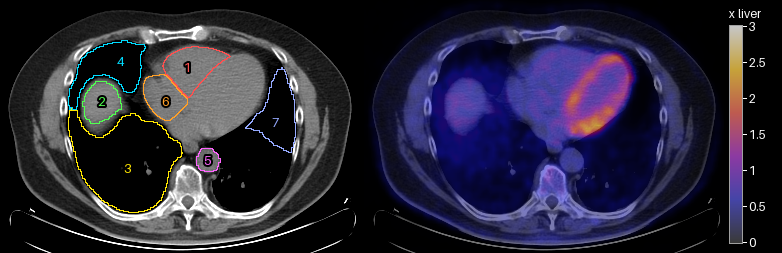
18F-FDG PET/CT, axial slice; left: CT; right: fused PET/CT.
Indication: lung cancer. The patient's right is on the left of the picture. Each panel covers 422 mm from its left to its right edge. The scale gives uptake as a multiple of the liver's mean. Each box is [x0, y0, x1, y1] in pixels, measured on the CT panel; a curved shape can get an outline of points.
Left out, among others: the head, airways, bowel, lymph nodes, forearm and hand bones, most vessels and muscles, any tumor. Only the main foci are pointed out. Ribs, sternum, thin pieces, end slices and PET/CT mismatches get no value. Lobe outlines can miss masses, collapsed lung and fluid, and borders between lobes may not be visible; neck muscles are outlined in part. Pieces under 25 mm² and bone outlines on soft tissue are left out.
Level of the lung bases and upper abdomen.
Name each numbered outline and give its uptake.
1: right ventricle, mean uptake 0.7 times the liver's
2: liver
3: right lower lobe, mean uptake 0.4 times the liver's
4: right middle lobe, mean uptake 0.3 times the liver's
5: aorta, mean uptake 0.5 times the liver's
6: right atrium, mean uptake 0.6 times the liver's
7: left upper lobe, mean uptake 0.1 times the liver's
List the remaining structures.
Left lower lobe: [210, 128, 290, 211]; mean uptake 0.3 times the liver's
Myocardium: outline 237,55 249,55 259,62 264,76 263,89 251,115 237,127 219,133 212,127 235,118 250,101 256,84 254,67 242,60 232,63 210,90 199,95 193,102 191,96 214,68; mean uptake 1.2 times the liver's
Left atrium: [172, 109, 211, 139]; mean uptake 0.8 times the liver's
Left ventricle: [193, 61, 255, 126]; mean uptake 1.1 times the liver's
Left deep back muscles: [193, 216, 227, 231]; mean uptake 0.4 times the liver's
Right deep back muscles: [151, 215, 183, 230]; mean uptake 0.3 times the liver's
Sternum: [155, 28, 196, 41]
Vertebrae (parts of two levels): outline 182,166 189,166 199,173 202,190 199,203 215,217 208,217 197,208 190,209 194,199 189,195 180,200 185,209 175,209 162,217 175,203 176,175 and [184, 213, 192, 226]; mean uptake 0.7 times the liver's
Right ribs: [74, 47, 89, 60] and [64, 72, 72, 85] and [60, 99, 66, 115] and [65, 137, 72, 158] and outline 170,193 173,200 169,205 156,216 140,220 113,217 93,197 120,214 141,215 160,206
Left ribs: [273, 49, 286, 62] and [290, 78, 297, 92] and [296, 107, 302, 123] and [292, 140, 298, 160] and outline 203,195 219,209 233,213 256,211 269,202 272,203 258,216 228,218 218,215 204,204